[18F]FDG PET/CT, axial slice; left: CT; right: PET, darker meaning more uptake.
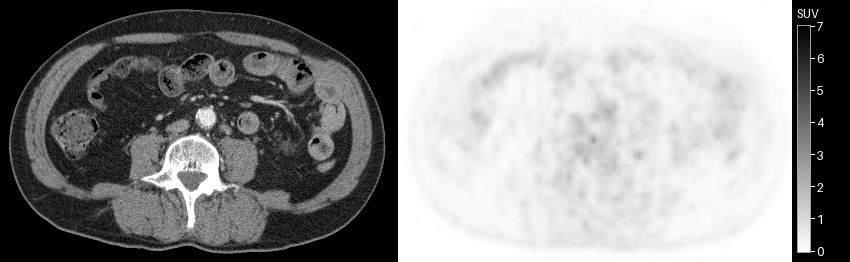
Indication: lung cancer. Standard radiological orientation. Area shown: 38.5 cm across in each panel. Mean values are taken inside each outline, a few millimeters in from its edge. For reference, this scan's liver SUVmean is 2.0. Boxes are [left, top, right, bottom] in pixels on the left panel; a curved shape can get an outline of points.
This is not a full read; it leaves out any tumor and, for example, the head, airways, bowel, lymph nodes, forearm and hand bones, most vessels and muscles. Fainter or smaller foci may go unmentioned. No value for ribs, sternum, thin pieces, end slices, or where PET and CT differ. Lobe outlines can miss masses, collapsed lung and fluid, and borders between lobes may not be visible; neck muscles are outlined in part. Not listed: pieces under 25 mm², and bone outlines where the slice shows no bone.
Abdomen.
| Structure | Location | Uptake |
|---|---|---|
| aorta | [196, 108, 215, 127] | SUVmean 1.5, below the liver |
| inferior vena cava | [167, 119, 189, 131] | - |
| left deep back muscles | [198, 194, 263, 241] | SUVmean 0.7 |
| right deep back muscles | [113, 188, 185, 236] | SUVmean 0.5 |
| left psoas | [223, 139, 255, 182] | SUVmean 0.8 |
| right psoas | [132, 134, 162, 175] | SUVmean 0.6 |
| vertebra | outline 190,136 197,136 214,146 219,157 217,176 228,187 223,190 213,188 211,193 203,192 195,197 192,203 194,219 189,227 186,199 180,189 143,179 154,176 163,168 170,145 | SUVmean 1.3 |